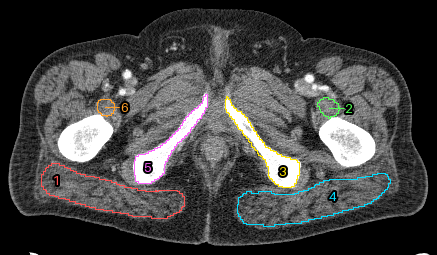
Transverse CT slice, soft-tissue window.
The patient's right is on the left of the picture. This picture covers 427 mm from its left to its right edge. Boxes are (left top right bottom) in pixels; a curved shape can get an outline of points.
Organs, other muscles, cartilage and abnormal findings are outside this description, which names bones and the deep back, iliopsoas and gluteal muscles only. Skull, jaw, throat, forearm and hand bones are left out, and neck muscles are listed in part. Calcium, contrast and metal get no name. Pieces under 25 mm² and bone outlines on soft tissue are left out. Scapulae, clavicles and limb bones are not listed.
The slice passes through the pelvis.
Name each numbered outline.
1: right gluteus maximus
2: left iliopsoas muscle
3: left pelvic bone
4: left gluteus maximus
5: right pelvic bone
6: right iliopsoas muscle